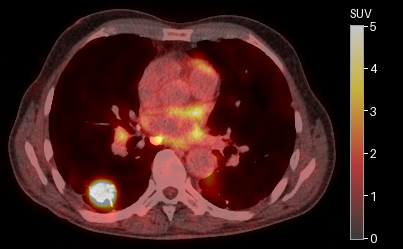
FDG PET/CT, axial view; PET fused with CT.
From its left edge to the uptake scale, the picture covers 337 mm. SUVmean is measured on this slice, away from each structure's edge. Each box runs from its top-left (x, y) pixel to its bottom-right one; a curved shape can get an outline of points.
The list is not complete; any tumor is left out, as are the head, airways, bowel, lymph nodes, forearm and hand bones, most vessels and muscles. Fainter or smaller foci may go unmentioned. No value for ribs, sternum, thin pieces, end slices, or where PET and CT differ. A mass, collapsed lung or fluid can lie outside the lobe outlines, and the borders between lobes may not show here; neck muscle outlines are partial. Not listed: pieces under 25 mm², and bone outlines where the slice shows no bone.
Chest.
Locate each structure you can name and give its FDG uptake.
Lower lobe of the left lung, (200, 107) to (294, 208), mean SUV 0.6. The lower lobe of the right lung is at (55, 140) to (159, 210), mean SUV 0.7. Middle lobe of the right lung, (49, 41) to (154, 151), mean SUV 0.5. The upper lobe of the left lung is at (189, 40) to (291, 140), mean SUV 0.6. The upper lobe of the right lung is at (102, 35) to (154, 51). The left atrium is at (149, 109) to (196, 140), mean SUV 1.7. The right atrium is at (137, 63) to (162, 103), mean SUV 1.3. The aorta is at (186, 147) to (216, 177) and (160, 78) to (188, 105), mean SUV 1.4. Pulmonary trunk (189, 66) to (217, 99): mean SUV 1.4. Left paraspinal muscles (175, 207) to (213, 226): mean SUV 0.7. Right paraspinal muscles, (132, 207) to (165, 228), mean SUV 0.9. Left scapula: (283, 160) to (314, 199). Right scapula: (25, 143) to (46, 183). Sternum at (161, 29) to (192, 40). The vertebrae (parts of two levels) are at outline (165, 151) (179, 160) (185, 172) (183, 189) (196, 201) (202, 213) (195, 213) (182, 200) (164, 202) (158, 199) (145, 213) (138, 214) (157, 191) (154, 163) (155, 158) and (163, 206) to (174, 219). The right ribs are at (87, 27) to (108, 42) and (44, 90) to (53, 114) and (44, 141) to (51, 160) and (54, 170) to (63, 193) and outline (150, 181) (154, 190) (136, 213) (114, 220) (89, 220) (83, 216) (83, 212) (114, 214) (130, 207) (144, 195). Left ribs at (248, 35) to (282, 71) and (295, 114) to (300, 131) and (291, 150) to (297, 169) and (269, 180) to (285, 203) and outline (188, 180) (192, 188) (208, 203) (224, 211) (243, 212) (250, 216) (247, 219) (214, 216) (187, 190).
Focal uptake in the right lung field, in or next to the lower lobe of the right lung, at (87, 179) to (116, 209): peak above the display maximum of SUV 5. Focal uptake in the chest, right of the midline, next to the middle lobe of the right lung, at (117, 130) to (126, 140): SUV up to 3.5 here.